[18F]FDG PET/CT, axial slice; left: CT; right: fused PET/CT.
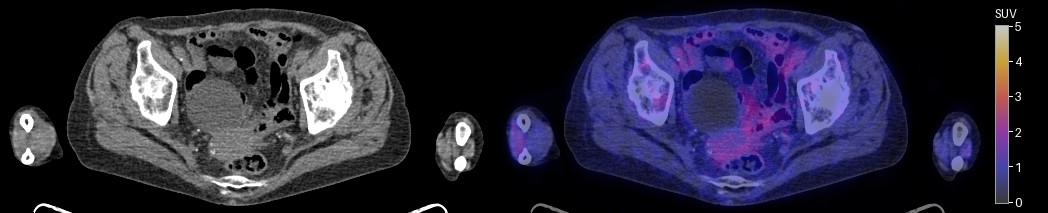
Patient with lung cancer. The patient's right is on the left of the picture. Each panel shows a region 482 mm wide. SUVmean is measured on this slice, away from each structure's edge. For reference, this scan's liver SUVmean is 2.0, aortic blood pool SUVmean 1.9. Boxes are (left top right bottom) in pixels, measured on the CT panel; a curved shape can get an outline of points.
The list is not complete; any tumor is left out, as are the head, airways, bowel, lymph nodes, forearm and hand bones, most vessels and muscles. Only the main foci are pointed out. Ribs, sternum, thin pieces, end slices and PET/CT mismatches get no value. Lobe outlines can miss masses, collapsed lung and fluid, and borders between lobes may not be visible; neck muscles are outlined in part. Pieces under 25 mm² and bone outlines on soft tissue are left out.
Pelvic level.
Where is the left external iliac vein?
At (287 63 297 76).
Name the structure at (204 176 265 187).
Sacrum.
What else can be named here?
Right iliac vein: (183 59 191 71)
Right iliopsoas: outline 135,31 146,32 176,57 179,63 176,75 161,67 149,43 137,38; SUVmean 0.9
Left external iliac or femoral artery: (295 49 308 62)
Right gluteus medius: (93 51 123 121); SUVmean 0.8
Right gluteus maximus: outline 95,105 110,122 136,131 173,154 196,173 203,184 194,184 165,168 106,147 93,127; SUVmean 0.7
Left ilium and acetabulum: (300 49 351 133); SUVmean 0.9
Left iliopsoas: outline 337,36 346,36 348,41 342,47 331,48 322,67 309,75 298,76 300,63 311,56 321,43; SUVmean 0.8
Right gluteus minimus: (110 45 139 115); SUVmean 0.8
Left gluteus maximus: outline 380,114 385,114 388,119 388,128 379,147 315,168 293,181 278,181 281,174 301,157 356,136; SUVmean 0.7
Left gluteus medius: (354 63 383 130); SUVmean 0.8
Right external iliac artery: (174 46 185 59)
Right ilium and acetabulum: (130 42 176 125); SUVmean 1.1
Left gluteus minimus: (340 57 368 125); SUVmean 0.7